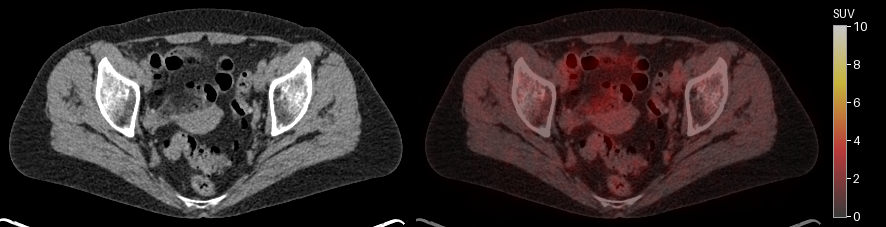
18F-FDG PET/CT, axial view; CT on the left, PET fused with CT on the right.
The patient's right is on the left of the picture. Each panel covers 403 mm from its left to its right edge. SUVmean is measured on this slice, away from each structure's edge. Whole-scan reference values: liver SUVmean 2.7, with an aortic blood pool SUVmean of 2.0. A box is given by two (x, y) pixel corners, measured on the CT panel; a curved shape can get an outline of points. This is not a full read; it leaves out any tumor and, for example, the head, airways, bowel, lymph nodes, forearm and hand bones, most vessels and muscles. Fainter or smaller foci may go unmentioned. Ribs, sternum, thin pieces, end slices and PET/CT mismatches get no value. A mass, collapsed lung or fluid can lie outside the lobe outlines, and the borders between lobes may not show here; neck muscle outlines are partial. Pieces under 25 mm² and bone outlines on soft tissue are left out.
Pelvic level.
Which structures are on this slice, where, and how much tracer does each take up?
| Structure | Location | Uptake |
|---|---|---|
| left external iliac artery | (258, 59)-(266, 70) | - |
| right external iliac or femoral artery | (141, 59)-(147, 68) | - |
| left external iliac or femoral vein | (253, 69)-(264, 90) | - |
| right external iliac or femoral vein | (144, 69)-(150, 88) | - |
| left gluteus maximus | outline (353, 125) (357, 125) (357, 139) (352, 148) (341, 155) (302, 165) (252, 195) (235, 196) (248, 176) (281, 152) | SUVmean 0.7 |
| right gluteus maximus | outline (53, 115) (97, 135) (137, 160) (174, 194) (174, 204) (124, 181) (89, 159) (70, 155) (56, 147) (51, 139) | SUVmean 0.7 |
| left gluteus medius | (310, 68)-(355, 133) | SUVmean 0.9 |
| right gluteus medius | (47, 62)-(81, 122) | SUVmean 1.1 |
| left gluteus minimus | outline (321, 66) (329, 69) (329, 96) (314, 119) (298, 128) (296, 126) (307, 113) (315, 94) | SUVmean 0.9 |
| right gluteus minimus | outline (82, 62) (89, 69) (90, 91) (104, 122) (85, 107) (74, 88) (74, 75) | SUVmean 1.1 |
| left iliopsoas | (265, 43)-(315, 78) | SUVmean 1.0 |
| right iliopsoas | (96, 45)-(143, 82) | SUVmean 0.9 |
| left ilium and acetabulum | (268, 59)-(311, 134) | SUVmean 1.1 |
| right ilium and acetabulum | (96, 59)-(140, 136) | SUVmean 1.2 |
| coccyx or lowest sacrum | (178, 196)-(225, 209) | - |